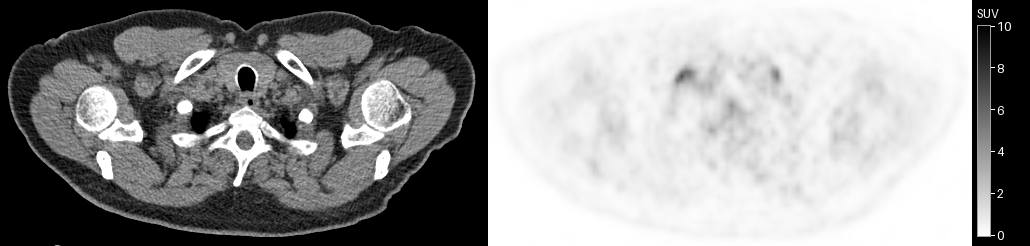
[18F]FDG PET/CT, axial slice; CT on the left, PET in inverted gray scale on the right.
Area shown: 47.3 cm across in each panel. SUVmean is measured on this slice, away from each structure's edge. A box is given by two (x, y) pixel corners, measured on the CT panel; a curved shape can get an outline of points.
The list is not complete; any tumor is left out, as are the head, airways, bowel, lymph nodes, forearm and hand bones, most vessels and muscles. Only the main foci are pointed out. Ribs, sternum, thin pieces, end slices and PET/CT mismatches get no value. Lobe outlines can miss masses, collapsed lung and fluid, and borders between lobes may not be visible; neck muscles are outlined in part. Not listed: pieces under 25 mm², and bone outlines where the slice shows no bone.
Level of the thoracic inlet.
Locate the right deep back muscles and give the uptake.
At (203, 149)-(236, 181); SUVmean 0.8.
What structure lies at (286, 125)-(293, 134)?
Left upper lobe.
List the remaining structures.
Left scapula: (342, 122)-(385, 147) and (374, 151)-(390, 178); SUVmean 1.5
Left thyroid lobe: (247, 55)-(274, 95); SUVmean 1.5
Right clavicle: (174, 49)-(214, 83); SUVmean 1.0
Right upper lobe: (192, 115)-(205, 131)
Left humerus: (361, 80)-(410, 133); SUVmean 1.0
Right scapula: (96, 117)-(142, 142) and (96, 151)-(112, 178); SUVmean 1.5
Left deep back muscles: (249, 154)-(282, 184); SUVmean 1.3
Vertebrae (parts of two levels): (229, 108)-(260, 127) and outline (234, 126) (256, 126) (265, 144) (271, 146) (271, 150) (258, 151) (251, 158) (237, 185) (234, 184) (240, 170) (237, 155) (230, 148) (208, 148); SUVmean 1.8
Left ribs: (298, 109)-(311, 122) and outline (265, 124) (285, 140) (300, 140) (316, 145) (310, 153) (300, 153) (287, 141) (266, 133)
Right thyroid lobe: (219, 56)-(246, 91); SUVmean 1.9
Left clavicle: outline (280, 50) (290, 52) (299, 60) (308, 72) (312, 84) (291, 71) (277, 57) (276, 54); SUVmean 0.5
Right ribs: (178, 102)-(191, 113) and outline (225, 123) (227, 125) (222, 130) (201, 137) (187, 147) (177, 144) (172, 137) (178, 134) (202, 135) (209, 129)
Right humerus: (76, 86)-(117, 133); SUVmean 0.7
A focus of increased uptake lies in the lower neck or upper chest, right of the midline, next to the right clavicle, at (187, 68)-(206, 84); peak SUV 6.8 in this picture. A focus of increased uptake lies in the lower neck or upper chest, left of the midline, next to the left clavicle, at (284, 70)-(291, 81); peak SUV 5.0 in this picture.